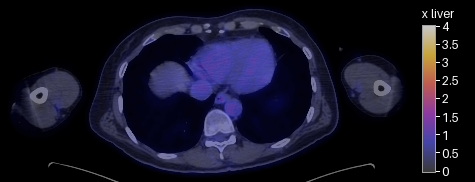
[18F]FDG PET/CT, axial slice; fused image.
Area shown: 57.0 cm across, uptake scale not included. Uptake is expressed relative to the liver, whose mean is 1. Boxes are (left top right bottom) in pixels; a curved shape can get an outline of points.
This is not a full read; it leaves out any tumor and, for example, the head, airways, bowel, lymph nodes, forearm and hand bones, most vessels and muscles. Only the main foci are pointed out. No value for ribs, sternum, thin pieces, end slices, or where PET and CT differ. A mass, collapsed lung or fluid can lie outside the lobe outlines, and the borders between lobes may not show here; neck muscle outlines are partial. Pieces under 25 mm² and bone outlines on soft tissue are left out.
Lower chest and upper abdomen.
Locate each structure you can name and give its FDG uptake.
The liver is at (155 66 182 88). The left lower lobe is at (237 49 310 142), mean uptake 0.2 times the liver's. Right lower lobe, (123 56 212 152), mean uptake 0.2 times the liver's. Right middle lobe, (138 34 201 62), mean uptake 0.1 times the liver's. The left upper lobe is at (259 29 297 58), mean uptake 0.1 times the liver's. Myocardium, (230 40 274 91), mean uptake 0.7 times the liver's. Left ventricle (249 45 267 76): mean uptake 0.8 times the liver's. The right ventricle is at (199 38 254 80), mean uptake 0.8 times the liver's. Aorta (224 99 241 116): mean uptake 0.9 times the liver's. Inferior vena cava (190 82 211 100): mean uptake 0.9 times the liver's. Left deep back muscles, (226 145 263 160), mean uptake 0.3 times the liver's. Right deep back muscles, (184 148 218 164), mean uptake 0.3 times the liver's. Left humerus, (374 80 390 95), mean uptake 0.1 times the liver's. Right humerus, (30 87 47 103), mean uptake 0.2 times the liver's. Vertebra, (204 110 233 135) and outline 232,137 235,137 235,142 227,144 221,151 214,145 206,145 206,142 221,143 229,140, mean uptake 0.5 times the liver's. Right ribs at (143 34 155 44) and (119 62 127 76) and (118 96 122 111) and (126 127 137 143) and (158 154 175 158). The left ribs are at (275 27 288 37) and (302 47 310 58) and (311 77 315 90) and (307 107 312 121) and (272 138 288 147).